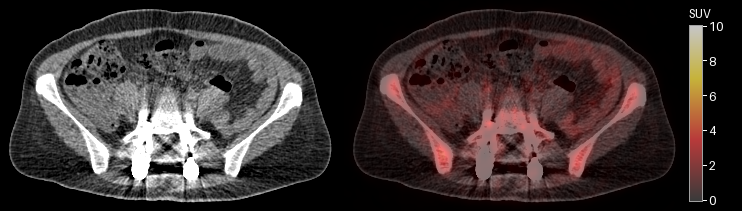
[18F]FDG PET/CT, axial view; left: CT; right: fused PET/CT.
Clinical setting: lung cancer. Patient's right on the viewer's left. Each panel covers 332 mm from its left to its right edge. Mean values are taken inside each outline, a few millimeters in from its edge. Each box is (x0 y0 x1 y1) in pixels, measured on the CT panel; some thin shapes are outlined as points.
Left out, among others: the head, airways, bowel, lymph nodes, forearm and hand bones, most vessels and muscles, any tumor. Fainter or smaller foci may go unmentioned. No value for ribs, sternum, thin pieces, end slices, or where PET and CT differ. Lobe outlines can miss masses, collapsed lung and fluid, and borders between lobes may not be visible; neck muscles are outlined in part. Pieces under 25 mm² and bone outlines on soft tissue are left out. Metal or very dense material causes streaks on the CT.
Lower abdomen, at the iliac crests.
The right iliac artery is at (145 82 158 89). Left iliac vein: (163 87 172 94). The right iliac vein is at (140 88 149 100). The left paraspinal muscles are at (196 175 219 187) and (170 179 192 189). The right paraspinal muscles are at (111 167 158 186). Left gluteus medius outline 288,111 295,113 289,134 253,160 245,160 254,139: mean SUV 0.7. Right gluteus medius, outline 43,102 49,102 61,111 79,131 87,148 85,157 77,154 57,134 46,117, mean SUV 0.7. The left psoas muscle is at (196 88 226 121), mean SUV 0.8. The left iliacus muscle is at (233 121 259 143). Right psoas muscle, (113 82 139 118), mean SUV 0.8. The right iliacus muscle is at (68 105 95 132). Left pelvic bone outline 288,82 295,82 301,91 298,106 291,107 262,130 242,155 236,175 227,174 223,155 273,114: mean SUV 2.6. The right pelvic bone is at outline 45,73 52,73 64,106 106,147 107,166 99,174 94,172 90,151 77,125 56,104 37,92 37,79, mean SUV 2.9. Sacrum: (119 151 126 157). The vertebra is at (150 108 209 146) and (123 110 147 143) and (147 136 152 149), mean SUV 1.7.